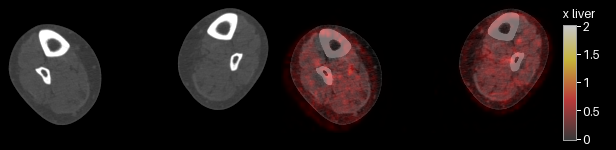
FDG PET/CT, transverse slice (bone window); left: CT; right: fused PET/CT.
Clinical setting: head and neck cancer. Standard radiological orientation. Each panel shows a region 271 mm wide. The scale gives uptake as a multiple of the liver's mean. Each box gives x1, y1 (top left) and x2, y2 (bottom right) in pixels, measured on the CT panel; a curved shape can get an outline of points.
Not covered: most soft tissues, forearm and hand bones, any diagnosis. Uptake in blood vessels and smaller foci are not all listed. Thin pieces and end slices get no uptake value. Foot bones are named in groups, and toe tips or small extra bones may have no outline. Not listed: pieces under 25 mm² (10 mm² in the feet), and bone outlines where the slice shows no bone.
Lower legs.
Left fibula: x1=229 y1=52 x2=242 y2=71. Right fibula at x1=35 y1=66 x2=51 y2=84. Left tibia x1=207 y1=12 x2=238 y2=41: about 0.1 x liver. Right tibia x1=38 y1=28 x2=69 y2=58: about 0.1 x liver.